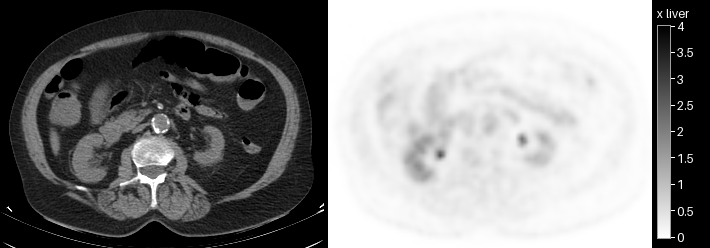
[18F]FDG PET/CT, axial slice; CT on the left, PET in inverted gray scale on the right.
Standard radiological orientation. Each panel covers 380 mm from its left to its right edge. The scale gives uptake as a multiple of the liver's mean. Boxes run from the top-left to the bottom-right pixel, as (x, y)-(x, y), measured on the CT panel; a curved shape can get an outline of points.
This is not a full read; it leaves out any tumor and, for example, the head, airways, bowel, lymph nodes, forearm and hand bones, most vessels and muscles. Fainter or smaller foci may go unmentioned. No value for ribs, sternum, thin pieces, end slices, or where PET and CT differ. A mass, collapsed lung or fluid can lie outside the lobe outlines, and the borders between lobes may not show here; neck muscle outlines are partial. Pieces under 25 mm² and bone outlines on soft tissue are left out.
Abdomen.
Anatomy and uptake:
- Left kidney: (193, 125)-(224, 164); about 0.9 x liver
- Right kidney: (72, 133)-(105, 182); about 1.3 x liver
- Liver: (50, 129)-(59, 154)
- Pancreas: (115, 110)-(141, 130); about 0.8 x liver
- Aorta: (151, 114)-(169, 132); about 0.8 x liver
- IVC: (132, 124)-(144, 132)
- Left paraspinal muscles: (159, 182)-(206, 218); about 0.3 x liver
- Right paraspinal muscles: (98, 187)-(149, 217); about 0.3 x liver
- Left psoas muscle: (175, 149)-(185, 173)
- Right psoas muscle: (119, 150)-(131, 177); about 0.3 x liver
- Vertebra: (132, 140)-(172, 167) and outline (138, 174) (150, 179) (165, 175) (163, 180) (155, 186) (154, 206) (151, 206) (152, 189) (149, 183) (138, 180) (121, 185) (121, 183) (135, 178)
- Right rib: (76, 186)-(85, 190)